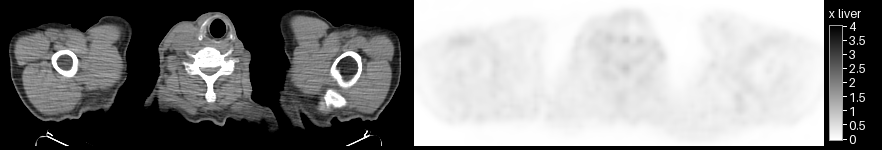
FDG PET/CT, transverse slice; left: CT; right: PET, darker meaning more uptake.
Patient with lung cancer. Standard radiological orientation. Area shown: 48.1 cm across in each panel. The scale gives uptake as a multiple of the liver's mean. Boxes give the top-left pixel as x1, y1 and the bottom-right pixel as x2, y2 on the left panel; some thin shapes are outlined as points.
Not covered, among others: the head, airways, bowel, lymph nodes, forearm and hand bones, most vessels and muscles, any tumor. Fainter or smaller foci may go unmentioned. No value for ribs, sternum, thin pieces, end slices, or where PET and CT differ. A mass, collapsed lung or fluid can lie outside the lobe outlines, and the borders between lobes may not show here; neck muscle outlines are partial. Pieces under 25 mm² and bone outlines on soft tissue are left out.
Middle of the neck.
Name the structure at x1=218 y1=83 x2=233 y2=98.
Left paraspinal muscles (part).
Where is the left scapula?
At x1=326 y1=90 x2=344 y2=105.
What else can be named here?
Right humerus: x1=51 y1=49 x2=76 y2=75; about 0.3 x liver
Right paraspinal muscles (part): x1=183 y1=83 x2=199 y2=97
Left humerus: x1=332 y1=51 x2=361 y2=86; about 0.2 x liver
Cervical vertebra: outline 205,48 212,48 221,55 231,51 235,60 229,74 220,74 213,81 213,101 206,98 206,81 198,73 188,73 184,64 187,56; about 0.5 x liver